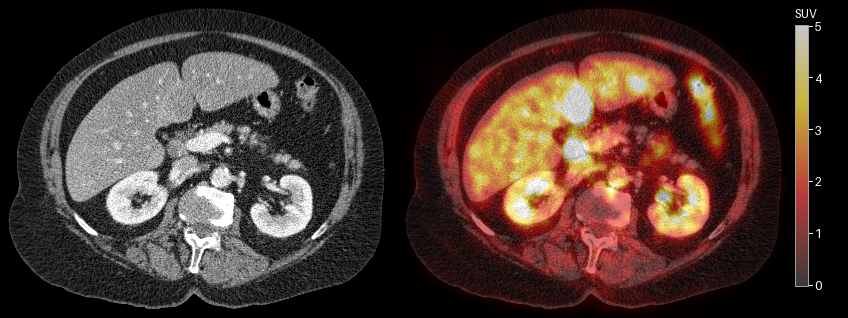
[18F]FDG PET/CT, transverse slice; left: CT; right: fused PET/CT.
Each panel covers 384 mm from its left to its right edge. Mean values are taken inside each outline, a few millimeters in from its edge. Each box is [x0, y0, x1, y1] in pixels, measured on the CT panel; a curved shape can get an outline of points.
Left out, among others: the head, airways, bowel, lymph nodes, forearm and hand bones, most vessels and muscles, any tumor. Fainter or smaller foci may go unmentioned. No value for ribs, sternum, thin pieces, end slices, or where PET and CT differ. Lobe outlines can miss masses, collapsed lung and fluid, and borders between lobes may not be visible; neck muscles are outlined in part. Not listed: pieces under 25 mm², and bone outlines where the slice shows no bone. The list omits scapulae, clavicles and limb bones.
The slice passes through the abdomen.
Structures:
- Left kidney: [250, 175, 312, 237]; SUVmean 3.5
- Right kidney: [107, 170, 166, 223]; SUVmean 4.1
- Liver: outline 207,51 226,51 263,62 274,70 277,84 214,111 201,109 189,86 174,86 165,99 158,102 159,112 174,122 158,127 154,133 163,147 163,160 157,166 118,178 86,200 73,200 65,181 65,156 76,128 96,102 122,79 161,62 174,62 180,75 182,62 189,56; SUVmean 2.8
- Pancreas: [196, 121, 234, 135] and [236, 127, 258, 144] and [273, 153, 300, 167]
- Stomach: [250, 88, 280, 118]; SUVmean 1.6; in or next to it: peak above SUV 5, the top of the scale
- Aorta: [210, 167, 231, 186]
- Inferior vena cava: [173, 156, 197, 172]
- Portal and splenic vein: [186, 132, 229, 152]; SUVmean 2.6
- Left deep back muscles: [204, 247, 263, 284]; SUVmean 1.1
- Right deep back muscles: [130, 239, 188, 277]; SUVmean 1.1
- Left psoas: [233, 210, 240, 231]
- Right psoas: [162, 201, 172, 224]
- Vertebrae (parts of two levels): [195, 187, 232, 226] and [184, 227, 189, 237] and [213, 232, 220, 249] and [187, 233, 212, 272]
- Right rib: [75, 213, 95, 232]
- Left rib: [313, 224, 326, 237]
On PET there is increased uptake at [260, 191, 273, 203], [274, 209, 290, 224] and [292, 189, 300, 205], in or next to the left kidney (brightest of these: peak above SUV 5, the top of the scale). On PET there is increased uptake at [115, 198, 135, 218] and [128, 178, 151, 194], in or next to the right kidney (highest among them: peak above SUV 5, the top of the scale).
A focus of increased uptake lies at the edge of the spine, at [212, 183, 220, 193]; peak above SUV 5, the top of the scale. At the edge of a vertebra, degenerative change or muscle can take up FDG; infection, inflammation or a tumor can look the same.
Further areas of uptake in the abdomen or pelvis: [157, 83, 195, 125], [166, 136, 190, 161], [293, 79, 308, 96], [232, 75, 247, 86] and [308, 106, 316, 120]; brightest of these: peak above SUV 5, the top of the scale.